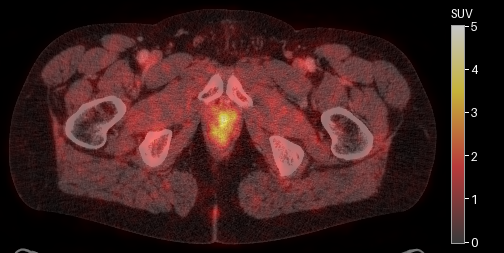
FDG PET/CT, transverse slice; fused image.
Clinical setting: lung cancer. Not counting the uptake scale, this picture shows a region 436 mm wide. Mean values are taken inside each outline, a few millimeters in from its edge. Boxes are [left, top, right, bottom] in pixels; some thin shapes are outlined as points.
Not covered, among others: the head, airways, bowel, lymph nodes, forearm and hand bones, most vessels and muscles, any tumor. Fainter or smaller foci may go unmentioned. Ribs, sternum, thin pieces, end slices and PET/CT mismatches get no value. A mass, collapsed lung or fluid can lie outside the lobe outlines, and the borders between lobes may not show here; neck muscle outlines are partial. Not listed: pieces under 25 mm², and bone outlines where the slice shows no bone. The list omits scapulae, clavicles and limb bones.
The slice passes through the pelvis.
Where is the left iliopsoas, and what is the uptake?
At [320, 75, 345, 103]; SUVmean about 0.9.
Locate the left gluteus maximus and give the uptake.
At [241, 161, 380, 217]; SUVmean about 0.7.
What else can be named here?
Right iliopsoas: [101, 61, 132, 89]; SUVmean about 0.9
Left hip bone: [269, 135, 303, 176] and [226, 73, 253, 112]; SUVmean about 1.2
Right hip bone: [138, 129, 171, 166] and [198, 73, 222, 103]; SUVmean about 1.4
Right gluteus maximus: [60, 149, 194, 211]; SUVmean about 0.6
Right iliac or femoral artery: [140, 50, 148, 60]